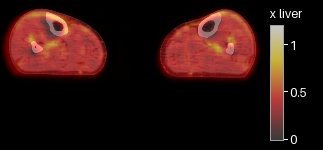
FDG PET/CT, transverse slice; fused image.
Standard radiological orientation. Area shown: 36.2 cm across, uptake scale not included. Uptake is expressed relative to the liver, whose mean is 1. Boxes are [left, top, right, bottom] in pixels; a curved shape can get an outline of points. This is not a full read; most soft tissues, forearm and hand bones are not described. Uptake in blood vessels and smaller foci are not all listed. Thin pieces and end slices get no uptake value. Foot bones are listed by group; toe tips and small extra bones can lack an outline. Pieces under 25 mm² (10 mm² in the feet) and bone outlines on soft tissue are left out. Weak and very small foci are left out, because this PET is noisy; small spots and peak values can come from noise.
The slice passes through the lower legs.
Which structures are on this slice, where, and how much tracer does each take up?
[{"structure": "left fibula", "location": "[226, 43, 233, 54]"}, {"structure": "right fibula", "location": "[31, 41, 42, 52]"}, {"structure": "left tibia", "location": "[198, 12, 220, 37]", "uptake": "mean uptake 0.2 times the liver's"}, {"structure": "right tibia", "location": "[46, 12, 67, 36]", "uptake": "mean uptake 0.3 times the liver's"}]